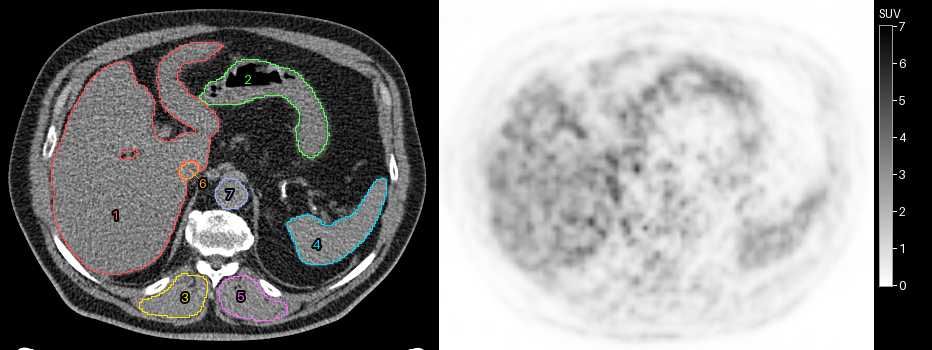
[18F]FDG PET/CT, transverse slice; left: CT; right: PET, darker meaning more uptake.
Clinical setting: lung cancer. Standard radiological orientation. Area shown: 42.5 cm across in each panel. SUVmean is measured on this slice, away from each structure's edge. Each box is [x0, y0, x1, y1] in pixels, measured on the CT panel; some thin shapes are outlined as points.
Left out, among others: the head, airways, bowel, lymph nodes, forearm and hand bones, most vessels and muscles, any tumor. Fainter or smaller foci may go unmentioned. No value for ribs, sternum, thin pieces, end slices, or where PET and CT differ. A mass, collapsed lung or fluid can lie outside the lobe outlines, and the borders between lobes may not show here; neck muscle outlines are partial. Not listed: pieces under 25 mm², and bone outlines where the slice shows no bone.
The slice passes through the abdomen.
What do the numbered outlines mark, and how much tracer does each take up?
1: liver, SUVmean about 2.2 outside the foci
2: stomach, SUVmean about 2.1
3: right deep back muscles, SUVmean about 0.9
4: spleen, SUVmean about 1.9
5: left deep back muscles, SUVmean about 0.8
6: inferior vena cava, SUVmean about 2.0
7: aorta, SUVmean about 1.8
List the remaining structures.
Portal and splenic vein: [156, 125, 170, 138] and [321, 210, 327, 220]
Vertebrae (parts of two levels): [191, 210, 249, 232] and [244, 238, 252, 248] and [201, 249, 232, 255] and outline 198,264 209,267 215,272 236,265 237,269 232,274 222,275 213,286 210,276 199,271 196,266; SUVmean about 1.3
Right ribs: [44, 127, 55, 155] and [54, 236, 95, 280] and [145, 278, 169, 294]
Left ribs: [390, 155, 397, 178] and [332, 253, 374, 288] and [260, 280, 280, 295]
Focal uptake in the liver, at [173, 188, 178, 200]: peak SUV 4.7 in this picture. A focus of increased uptake lies in the liver, at [168, 177, 173, 182]; peak SUV 4.3 in this picture.